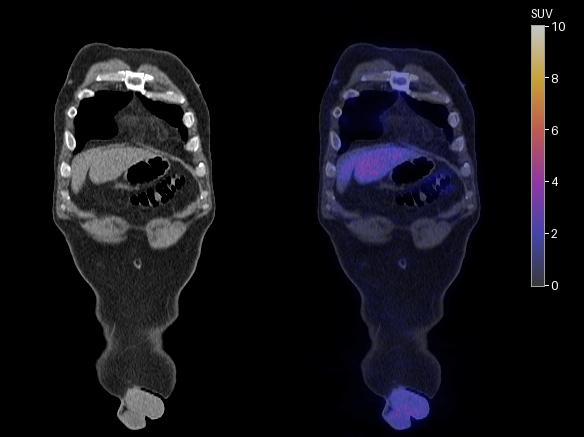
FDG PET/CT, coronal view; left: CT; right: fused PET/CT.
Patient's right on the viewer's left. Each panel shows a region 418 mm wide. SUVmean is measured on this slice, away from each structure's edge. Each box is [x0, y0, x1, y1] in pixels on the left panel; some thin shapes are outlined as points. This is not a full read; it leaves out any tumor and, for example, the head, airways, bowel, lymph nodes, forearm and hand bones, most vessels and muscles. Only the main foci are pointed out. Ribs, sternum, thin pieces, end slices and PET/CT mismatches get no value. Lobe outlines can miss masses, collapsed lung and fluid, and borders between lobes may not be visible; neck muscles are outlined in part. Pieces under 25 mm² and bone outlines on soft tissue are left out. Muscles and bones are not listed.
The plane lies in the front part of the trunk.
Outlined structures:
- Liver: [70, 146, 155, 192]; SUVmean 2.4
- Right middle lobe: [74, 98, 129, 151]; SUVmean 0.4
- Left upper lobe: outline 137,94 141,94 144,98 156,103 179,107 182,113 181,123 187,131 185,140 177,127 164,117 151,112
- Right upper lobe: [95, 92, 130, 97]
- Stomach: [123, 156, 170, 183]; SUVmean 0.3